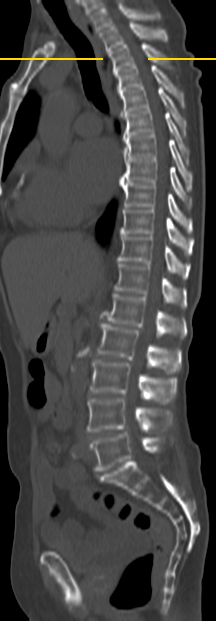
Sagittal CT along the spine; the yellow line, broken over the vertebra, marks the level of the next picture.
The line runs through the body of T3.
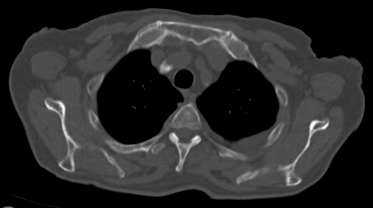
CT, axial slice, bone window.
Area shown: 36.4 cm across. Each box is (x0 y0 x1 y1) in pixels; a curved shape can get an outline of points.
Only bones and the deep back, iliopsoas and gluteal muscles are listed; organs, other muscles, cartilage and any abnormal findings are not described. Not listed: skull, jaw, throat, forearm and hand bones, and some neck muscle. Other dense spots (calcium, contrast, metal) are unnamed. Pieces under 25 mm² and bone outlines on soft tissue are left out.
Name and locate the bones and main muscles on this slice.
[{"structure": "T3 vertebra", "location": "(171 104 201 129) and outline 169,137 178,139 182,144 188,144 191,140 201,139 185,154 179,170 175,169 180,161 179,150"}, {"structure": "part of T4", "location": "(151 144 164 152) and (169 133 178 138) and (192 136 199 139)"}, {"structure": "left 1st rib", "location": "(231 34 258 67)"}, {"structure": "left 2nd rib", "location": "(275 85 287 106)"}, {"structure": "left 3rd rib", "location": "(265 124 282 146)"}, {"structure": "left 4th rib", "location": "(220 148 244 158)"}, {"structure": "right 1st rib", "location": "(128 25 154 52)"}, {"structure": "right 2nd rib", "location": "(88 74 102 95)"}, {"structure": "right 3rd rib", "location": "(89 110 98 129)"}, {"structure": "right 4th rib", "location": "(106 135 160 152)"}, {"structure": "sternum", "location": "(166 21 219 47)"}, {"structure": "left scapula", "location": "outline 313,119 327,119 328,125 311,136 308,147 298,159 294,169 300,178 298,183 287,185 277,170 271,175 266,172 237,181 245,171 256,170 269,161 280,165 291,162 304,147"}, {"structure": "right scapula", "location": "outline 47,98 59,99 65,104 66,128 75,141 100,146 122,169 123,177 100,150 91,150 88,146 75,152 74,170 68,171 59,165 66,154 66,142 59,116 44,103"}, {"structure": "left deep back muscles", "location": "(188 147 216 169)"}, {"structure": "right deep back muscles", "location": "(149 145 178 167)"}]